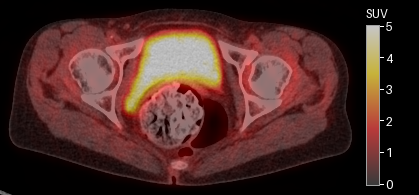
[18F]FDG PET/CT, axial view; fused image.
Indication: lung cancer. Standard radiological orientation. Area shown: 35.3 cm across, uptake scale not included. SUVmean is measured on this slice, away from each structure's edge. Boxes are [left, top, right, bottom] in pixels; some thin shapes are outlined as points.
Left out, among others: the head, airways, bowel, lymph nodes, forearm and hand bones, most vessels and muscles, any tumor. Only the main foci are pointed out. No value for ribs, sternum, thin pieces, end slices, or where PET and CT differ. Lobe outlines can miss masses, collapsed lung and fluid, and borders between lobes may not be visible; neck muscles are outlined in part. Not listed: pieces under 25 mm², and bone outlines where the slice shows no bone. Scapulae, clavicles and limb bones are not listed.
Pelvis.
| Structure | Location | Uptake |
|---|---|---|
| left iliac or femoral artery | [250, 35, 257, 42] | - |
| right iliac or femoral artery | [107, 30, 114, 37] | - |
| left iliac or femoral vein | [244, 38, 251, 46] | - |
| right iliac or femoral vein | [113, 35, 118, 40] | - |
| left gluteus maximus | outline 315,107 323,110 325,122 322,129 312,136 218,171 204,172 201,169 201,164 212,153 228,149 276,121 | SUVmean 0.7 |
| right gluteus maximus | outline 39,104 86,116 124,140 142,146 154,158 155,169 139,168 111,154 59,136 41,119 | SUVmean 0.7 |
| left gluteus medius | [309, 100, 320, 108] | - |
| right gluteus medius | [29, 55, 54, 103] | SUVmean 1.0 |
| left gluteus minimus | [301, 81, 308, 92] and [307, 61, 311, 68] | - |
| right gluteus minimus | outline 52,56 54,56 52,74 55,80 74,99 59,94 47,85 47,64 | - |
| left iliopsoas | [258, 32, 289, 51] | SUVmean 0.9 |
| right iliopsoas | [73, 24, 106, 43] | SUVmean 0.8 |
| left hip bone | outline 217,40 255,51 256,58 244,71 260,94 276,95 281,100 278,107 254,119 244,130 240,130 245,119 245,97 240,88 239,74 236,66 223,58 | SUVmean 0.9 |
| right hip bone | outline 141,37 144,37 141,50 123,63 120,84 113,98 118,127 106,114 85,102 82,95 98,91 110,79 111,62 105,53 107,46 123,45 | SUVmean 0.9 |
| coccyx or lowest sacrum | [171, 161, 186, 168] | - |
There is also increased uptake at [128, 37, 217, 107] (peak above SUV 5, the top of the scale).